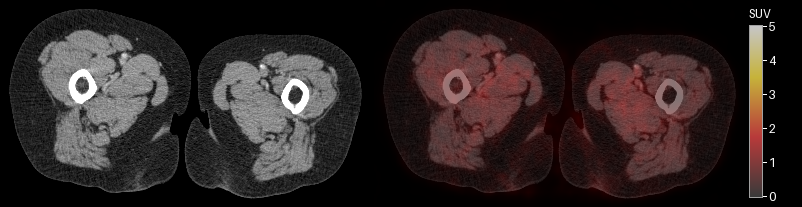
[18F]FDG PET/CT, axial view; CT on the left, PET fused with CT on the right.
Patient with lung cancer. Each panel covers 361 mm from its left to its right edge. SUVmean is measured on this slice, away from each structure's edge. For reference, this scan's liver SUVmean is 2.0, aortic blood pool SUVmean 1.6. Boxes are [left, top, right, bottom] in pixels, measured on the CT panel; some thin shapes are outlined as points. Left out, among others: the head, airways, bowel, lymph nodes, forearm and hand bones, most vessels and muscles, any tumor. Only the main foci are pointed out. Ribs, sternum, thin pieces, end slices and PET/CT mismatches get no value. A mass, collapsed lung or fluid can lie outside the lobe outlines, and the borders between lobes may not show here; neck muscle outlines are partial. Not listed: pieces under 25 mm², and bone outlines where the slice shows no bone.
Level of the upper thighs, below the pelvic bones.
On this slice:
Left gluteus maximus: [260, 126, 310, 176]; SUVmean about 0.5
Right gluteus maximus: [58, 118, 105, 165]; SUVmean about 0.5
Left femur: [281, 79, 308, 113]; SUVmean about 0.3
Right femur: [69, 69, 96, 103]; SUVmean about 0.6